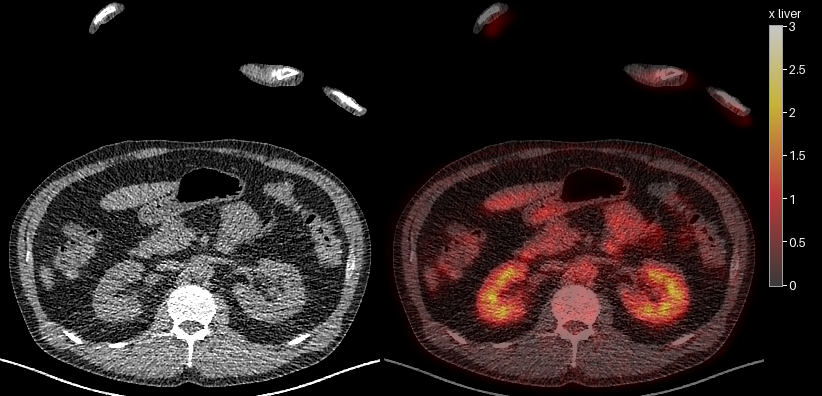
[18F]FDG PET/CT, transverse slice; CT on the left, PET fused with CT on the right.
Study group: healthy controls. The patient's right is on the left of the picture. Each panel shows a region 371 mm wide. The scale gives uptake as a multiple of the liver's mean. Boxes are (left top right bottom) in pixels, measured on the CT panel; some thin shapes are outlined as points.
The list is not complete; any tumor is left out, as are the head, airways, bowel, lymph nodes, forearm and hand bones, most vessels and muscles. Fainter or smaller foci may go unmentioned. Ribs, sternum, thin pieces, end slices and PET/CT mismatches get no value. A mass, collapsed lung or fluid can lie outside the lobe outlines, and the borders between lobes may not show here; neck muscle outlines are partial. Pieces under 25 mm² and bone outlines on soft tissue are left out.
Abdomen.
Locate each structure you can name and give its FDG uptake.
The gallbladder is at (61 221 87 240). Left kidney, (233 259 304 323), mean uptake 1.3 times the liver's. Right kidney, (91 261 147 321), mean uptake 1.4 times the liver's. Liver at (99 180 179 212) and (38 252 57 294). The pancreas is at (151 216 190 254), mean uptake 0.7 times the liver's. Stomach (137 167 246 225): mean uptake 0.3 times the liver's. Aorta (191 262 212 280): mean uptake 0.9 times the liver's. Inferior vena cava at (156 259 175 271). Left deep back muscles, (195 339 274 375), mean uptake 0.2 times the liver's. Right deep back muscles (99 342 185 373): mean uptake 0.2 times the liver's. The left psoas is at (215 301 226 327). Right psoas at (155 302 168 327). The vertebra is at (167 287 215 360), mean uptake 0.6 times the liver's. Right ribs at (64 331 80 343) and (110 342 126 347). Left ribs: (347 265 352 272) and (289 334 309 344).